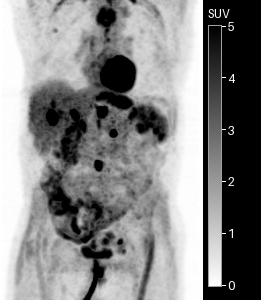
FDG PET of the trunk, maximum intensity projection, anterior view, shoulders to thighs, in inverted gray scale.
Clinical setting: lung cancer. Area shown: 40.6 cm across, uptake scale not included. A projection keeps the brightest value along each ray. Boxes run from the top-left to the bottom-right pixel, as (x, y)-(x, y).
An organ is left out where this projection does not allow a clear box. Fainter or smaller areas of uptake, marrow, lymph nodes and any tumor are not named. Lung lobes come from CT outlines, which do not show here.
Heart (79, 47)-(136, 96): peak above SUV 5, the top of the scale. Liver, (28, 83)-(108, 159), projected value about SUV 3.4. The spleen is at (129, 95)-(172, 113), projected value about SUV 1.9. Left kidney (122, 104)-(171, 144): peak above SUV 5, the top of the scale. Right kidney, (54, 113)-(90, 177), peak above SUV 5, the top of the scale. Urinary bladder, (78, 239)-(113, 278), peak above SUV 5, the top of the scale.
A focus of increased uptake lies over the spine, at (93, 104)-(108, 119); peak above SUV 5, the top of the scale. There is a focus of increased uptake over the spine (peak above SUV 5, the top of the scale), at (93, 160)-(102, 171). There is a focus of increased uptake over the spine (peak above SUV 5, the top of the scale), at (108, 128)-(118, 137). Focal uptake in the region below the hip bones, right of the midline, at (82, 277)-(97, 299): peak above SUV 5, the top of the scale. There is a focus of increased uptake over the spine (peak above SUV 5, the top of the scale), at (95, 7)-(116, 27). There is a focus of increased uptake over the left hip bone (peak above SUV 5, the top of the scale), at (117, 238)-(122, 245). At the edge of a vertebra, degenerative change or muscle can take up FDG; infection, inflammation or a tumor can look the same.
Further areas of uptake project over the abdomen or pelvis at (48, 184)-(78, 216), (44, 107)-(58, 126), (90, 200)-(102, 222), (70, 216)-(80, 234), (79, 229)-(93, 243) and (96, 265)-(103, 278); brightest of these: peak above SUV 5, the top of the scale.